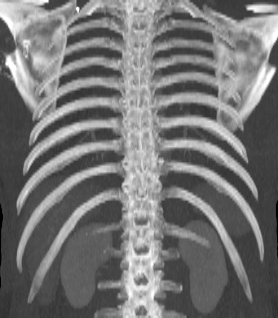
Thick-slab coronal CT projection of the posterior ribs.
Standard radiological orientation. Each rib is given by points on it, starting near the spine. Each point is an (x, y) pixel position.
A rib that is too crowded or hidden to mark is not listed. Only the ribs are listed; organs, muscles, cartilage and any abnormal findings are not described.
Right 1st rib: (91, 4)
Right 2nd rib: (69, 23)
Right 3rd rib: (110, 24) (89, 25) (68, 32)
Right 4th rib: (109, 43) (88, 44) (67, 51)
Right 5th rib: (108, 62) (87, 62) (66, 69)
Right 6th rib: (108, 82) (87, 82) (66, 88)
Right 7th rib: (108, 101) (87, 102) (67, 109)
Right 8th rib: (109, 123) (88, 124) (68, 132)
Right 9th rib: (110, 144) (89, 147) (69, 156)
Right 10th rib: (111, 167) (90, 172) (70, 182)
Right 11th rib: (112, 193) (91, 202) (71, 223)
Right 12th rib: (112, 227) (91, 232)
Left 1st rib: (170, 2) (191, 6)
Left 2nd rib: (170, 11)
Left 3rd rib: (168, 24) (189, 24) (209, 31)
Left 4th rib: (167, 44) (188, 43) (209, 47)
Left 5th rib: (166, 62) (187, 59) (208, 63)
Left 6th rib: (166, 80) (187, 76) (208, 80)
Left 7th rib: (166, 99) (187, 97) (208, 101)
Left 8th rib: (167, 122) (188, 121) (209, 125)
Left 9th rib: (168, 144) (189, 143) (210, 150)
Left 10th rib: (169, 165) (190, 168) (211, 177)
Left 11th rib: (170, 192) (191, 198) (212, 215)
Left 12th rib: (171, 230) (191, 234)